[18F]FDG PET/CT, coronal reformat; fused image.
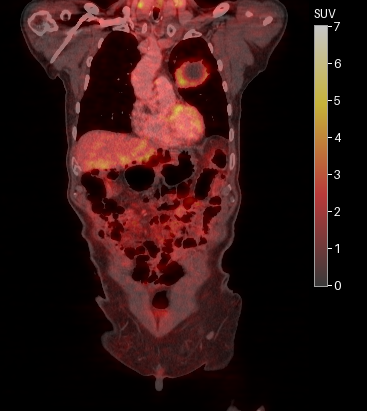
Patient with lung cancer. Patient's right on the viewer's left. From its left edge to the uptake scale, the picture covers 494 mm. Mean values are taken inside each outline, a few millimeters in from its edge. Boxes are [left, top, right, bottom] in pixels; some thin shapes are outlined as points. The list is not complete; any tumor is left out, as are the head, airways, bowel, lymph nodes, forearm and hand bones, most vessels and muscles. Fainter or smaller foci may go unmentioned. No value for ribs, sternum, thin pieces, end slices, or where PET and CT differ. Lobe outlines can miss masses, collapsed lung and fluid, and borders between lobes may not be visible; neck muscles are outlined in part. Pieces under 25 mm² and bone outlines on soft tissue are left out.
The plane lies in the front part of the trunk.
Liver [77, 131, 159, 171]: mean SUV 2.5. Lower lobe of the left lung: [206, 124, 216, 135]. Middle lobe of the right lung [77, 93, 134, 137]: mean SUV 0.4, well below the liver. The upper lobe of the left lung is at [168, 37, 228, 136], mean SUV 0.6, well below the liver. Upper lobe of the right lung [85, 31, 139, 96]: mean SUV 0.5, well below the liver. Stomach with its contents [124, 148, 196, 190]: mean SUV 0.5, well below the liver. The left lobe of the thyroid is at [163, 0, 175, 16], mean SUV 1.9, below the liver. Right lobe of the thyroid at [138, 0, 150, 16]. Heart muscle [166, 102, 204, 143]: mean SUV 2.8, similar to the liver. Right atrium [130, 101, 143, 130]: mean SUV 1.7, below the liver. Left ventricle, [174, 108, 198, 138], mean SUV 2.7, similar to the liver. Right ventricle, [138, 95, 178, 145], mean SUV 2.0, below the liver. Aorta [131, 50, 160, 100]: mean SUV 2.0, below the liver. Pulmonary artery [154, 76, 173, 96]: mean SUV 2.2, similar to the liver. The left clavicle is at [213, 2, 228, 16] and [167, 24, 175, 35], mean SUV 1.8. The right clavicle is at [85, 2, 97, 15] and [141, 24, 145, 31], mean SUV 1.0. Left humerus at [263, 16, 271, 24]. Right humerus [28, 10, 56, 35]: mean SUV 0.9. Left scapula at [246, 11, 250, 15]. Right scapula: [60, 10, 69, 18]. Right ribs at [113, 24, 128, 32] and [98, 39, 103, 47] and [87, 56, 92, 66] and [84, 76, 89, 89] and [77, 102, 79, 113] and [73, 127, 76, 139] and [72, 157, 78, 173]. Left ribs at [182, 30, 200, 40] and [208, 43, 212, 51] and [216, 60, 221, 70] and [222, 82, 226, 91] and [227, 104, 229, 115] and [229, 129, 232, 140] and [229, 154, 233, 169].
There is a focus of increased uptake in the right lobe of the thyroid (SUV up to 5.1 here), at [137, 1, 142, 7]. There is a focus of increased uptake in the chest, left of the midline, next to the upper lobe of the left lung (SUV up to 4.7 here), at [176, 69, 185, 85]. There is a focus of increased uptake in the lower neck or upper chest, left of the midline, next to the left lobe of the thyroid (SUV up to 3.6 here), at [174, 0, 181, 5].